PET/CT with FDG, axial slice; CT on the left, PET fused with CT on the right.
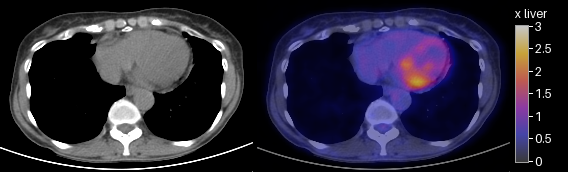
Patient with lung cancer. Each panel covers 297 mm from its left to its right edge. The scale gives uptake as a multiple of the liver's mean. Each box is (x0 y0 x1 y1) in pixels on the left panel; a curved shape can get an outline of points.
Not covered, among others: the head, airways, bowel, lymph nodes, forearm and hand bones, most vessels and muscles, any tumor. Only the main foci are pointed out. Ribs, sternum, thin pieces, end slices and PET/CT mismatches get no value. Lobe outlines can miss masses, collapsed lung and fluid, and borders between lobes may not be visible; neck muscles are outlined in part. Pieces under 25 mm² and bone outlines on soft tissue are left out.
The slice passes through the chest.
[{"structure": "left lower lobe", "location": "(144 61 223 140)", "uptake": "mean uptake 0.2 times the liver's"}, {"structure": "right lower lobe", "location": "(29 46 124 142)", "uptake": "mean uptake 0.2 times the liver's"}, {"structure": "right middle lobe", "location": "(47 33 95 58)"}, {"structure": "left upper lobe", "location": "(184 33 221 65)"}, {"structure": "myocardium", "location": "outline 171,36 182,39 189,46 189,65 184,75 173,85 158,87 152,81 168,81 182,69 186,57 183,45 178,41 164,44 143,61 140,69 136,61 153,44", "uptake": "peak uptake 2.4 times the liver's mean"}, {"structure": "left atrium", "location": "(141 72 147 78)"}, {"structure": "right atrium", "location": "(94 43 132 78)", "uptake": "mean uptake 0.7 times the liver's"}, {"structure": "left ventricle", "location": "(141 42 185 81)", "uptake": "mean uptake 1.3 times the liver's"}, {"structure": "right ventricle", "location": "(116 30 170 61)", "uptake": "mean uptake 0.7 times the liver's"}, {"structure": "aorta", "location": "(134 89 153 110)", "uptake": "mean uptake 0.6 times the liver's"}, {"structure": "inferior vena cava", "location": "(99 72 119 83)"}, {"structure": "left deep back muscles", "location": "(130 139 169 156)", "uptake": "mean uptake 0.3 times the liver's"}, {"structure": "right deep back muscles", "location": "(83 140 122 157)", "uptake": "mean uptake 0.3 times the liver's"}, {"structure": "sternum", "location": "(124 26 131 30)"}, {"structure": "vertebrae (parts of two levels)", "location": "(115 101 139 122) and (110 127 139 137) and (111 133 141 154)"}, {"structure": "right ribs", "location": "(58 32 69 39) and (32 41 43 51) and (25 60 30 72) and (27 84 30 97) and (28 111 36 126) and (53 141 70 148)"}, {"structure": "left ribs", "location": "(195 32 203 37) and (214 41 224 51) and (222 60 226 70) and (221 84 224 97) and (209 112 221 130) and (173 140 193 146)"}]